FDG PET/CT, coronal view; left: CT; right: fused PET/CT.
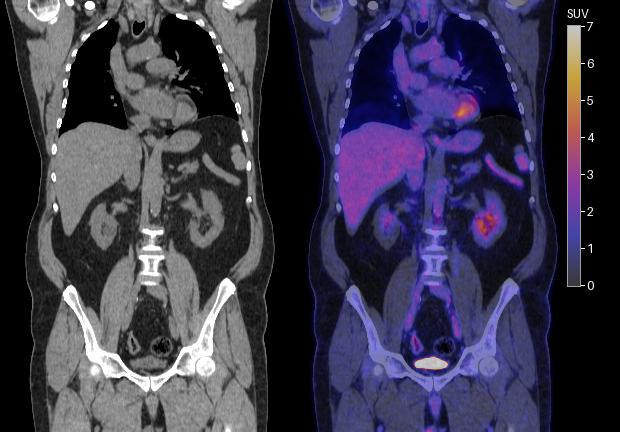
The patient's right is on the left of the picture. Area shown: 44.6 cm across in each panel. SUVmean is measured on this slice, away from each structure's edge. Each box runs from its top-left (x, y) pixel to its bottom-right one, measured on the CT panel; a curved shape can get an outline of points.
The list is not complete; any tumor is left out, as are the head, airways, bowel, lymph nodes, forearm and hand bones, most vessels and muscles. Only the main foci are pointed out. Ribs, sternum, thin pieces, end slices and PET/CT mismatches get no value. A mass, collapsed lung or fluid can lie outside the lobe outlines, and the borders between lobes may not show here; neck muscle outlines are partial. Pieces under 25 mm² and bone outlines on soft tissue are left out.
The plane lies in the middle of the trunk.
Left adrenal gland: (171, 175) to (182, 183). The right adrenal gland is at (121, 180) to (124, 184). Urinary bladder, (129, 357) to (166, 368), peak over SUV 7, where the scale ends. Left kidney at (189, 191) to (223, 247). Right kidney: (89, 203) to (116, 249). Liver (56, 122) to (128, 235) and (137, 143) to (141, 158): SUVmean about 2.4. Left lower lobe: (197, 110) to (237, 118). Right lower lobe (59, 112) to (126, 134): SUVmean about 1.1. The right middle lobe is at (64, 87) to (122, 116), SUVmean about 0.8. The left upper lobe is at (159, 16) to (234, 113), SUVmean about 0.6. Right upper lobe (68, 19) to (117, 95): SUVmean about 0.5. Pancreas (183, 161) to (197, 172): SUVmean about 1.4. The spleen is at (230, 145) to (244, 169), SUVmean about 2.5. Stomach (162, 131) to (199, 153): SUVmean about 1.8. Left thyroid lobe at (147, 10) to (152, 25). Right thyroid lobe at (127, 9) to (133, 18). Myocardium (170, 94) to (193, 125): SUVmean about 2.7. The left atrium is at (132, 86) to (174, 118), SUVmean about 1.7. Right atrium: (132, 115) to (145, 121). The left ventricle is at (171, 107) to (178, 118). The aorta is at (150, 166) to (163, 216) and (128, 44) to (159, 60), SUVmean about 1.9. Left iliac artery at (159, 285) to (166, 293). Left iliac vein, (147, 285) to (165, 302), SUVmean about 1.8. Left external iliac vein (168, 320) to (178, 338): SUVmean about 2.5. Right iliac vein, outline (136, 280) (138, 280) (139, 288) (131, 308) (130, 321) (127, 328) (122, 331) (121, 324) (127, 309) (132, 285), SUVmean about 2.1. Inferior vena cava (123, 117) to (149, 190): SUVmean about 2.1. Portal and splenic vein: (178, 163) to (186, 170). Pulmonary artery, (147, 59) to (167, 72) and (125, 73) to (142, 88), SUVmean about 1.9. Left gluteus medius (225, 296) to (247, 363): SUVmean about 0.6. The right gluteus medius is at (46, 304) to (67, 377), SUVmean about 0.7. The left gluteus minimus is at (214, 310) to (232, 365), SUVmean about 0.6. Right gluteus minimus, (68, 310) to (81, 358), SUVmean about 0.8. Left iliopsoas (167, 248) to (216, 344) and (208, 374) to (222, 401): SUVmean about 0.6. Right iliopsoas (81, 254) to (131, 351) and (81, 381) to (94, 403): SUVmean about 0.6. The left hip bone is at outline (225, 278) (232, 283) (234, 289) (232, 295) (227, 297) (216, 313) (212, 327) (210, 354) (203, 354) (196, 360) (193, 373) (188, 375) (173, 373) (153, 391) (151, 389) (151, 376) (166, 373) (174, 365) (182, 348) (193, 345) (196, 342) (206, 318) (216, 303) (219, 285), SUVmean about 1.3. The right hip bone is at outline (68, 285) (72, 285) (75, 290) (80, 309) (91, 327) (99, 349) (104, 352) (115, 353) (131, 373) (145, 376) (148, 380) (146, 391) (125, 375) (106, 377) (99, 364) (88, 358) (85, 351) (85, 339) (81, 322) (62, 295), SUVmean about 1.2. Right clavicle: (85, 2) to (93, 9). Left femur, (195, 357) to (215, 377) and (225, 427) to (230, 431), SUVmean about 0.9. Right femur: (89, 364) to (100, 377). Left humerus: (222, 0) to (244, 6). Right humerus (27, 0) to (59, 22): SUVmean about 0.6. The left scapula is at (222, 2) to (234, 9). The right scapula is at (48, 17) to (56, 23) and (65, 0) to (72, 6). Vertebrae (parts of three levels) at (143, 229) to (161, 237) and (143, 243) to (158, 249) and (139, 255) to (162, 275) and (147, 282) to (151, 284). Right ribs: (97, 21) to (106, 29) and (81, 35) to (88, 41) and (71, 51) to (76, 57) and (66, 65) to (70, 71) and (63, 79) to (67, 86) and (62, 100) to (66, 107) and (57, 119) to (60, 128) and (51, 145) to (55, 153) and (51, 173) to (55, 181) and (53, 203) to (56, 211). Left ribs: (176, 14) to (186, 20) and (195, 21) to (203, 25) and (209, 33) to (214, 37) and (216, 45) to (221, 53) and (222, 63) to (226, 71) and (228, 84) to (233, 90) and (235, 103) to (240, 113) and (242, 131) to (246, 141) and (247, 163) to (249, 169) and (247, 198) to (250, 202).
Increased uptake in or close to the left kidney lies at (195, 220) to (202, 232) and (204, 215) to (207, 219); highest among them: peak SUV 4.6 in this picture.